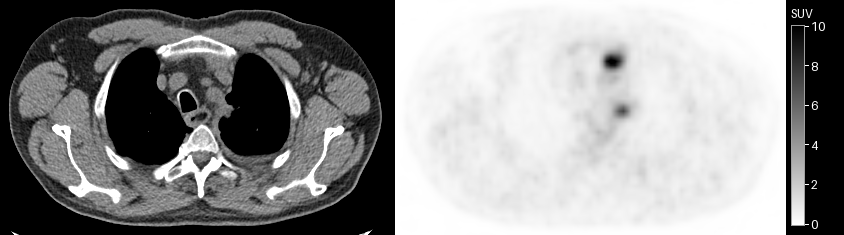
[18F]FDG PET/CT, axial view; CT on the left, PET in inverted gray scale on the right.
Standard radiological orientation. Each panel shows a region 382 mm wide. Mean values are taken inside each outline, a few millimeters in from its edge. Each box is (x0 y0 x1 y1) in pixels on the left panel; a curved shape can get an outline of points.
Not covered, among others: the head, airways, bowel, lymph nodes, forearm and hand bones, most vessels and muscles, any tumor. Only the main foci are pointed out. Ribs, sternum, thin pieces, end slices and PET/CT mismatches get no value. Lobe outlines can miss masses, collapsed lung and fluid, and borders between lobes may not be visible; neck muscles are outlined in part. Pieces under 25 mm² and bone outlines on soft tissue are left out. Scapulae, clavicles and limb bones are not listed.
Chest.
[{"structure": "left upper lobe", "location": "(222 51 288 158)", "uptake": "SUVmean about 0.7"}, {"structure": "right upper lobe", "location": "(106 43 192 166)", "uptake": "SUVmean about 0.5"}, {"structure": "left deep back muscles", "location": "(210 176 238 200)", "uptake": "SUVmean about 0.8"}, {"structure": "right deep back muscles", "location": "(164 176 196 200)", "uptake": "SUVmean about 0.8"}, {"structure": "sternum", "location": "(169 35 225 55)"}, {"structure": "vertebrae (parts of two levels)", "location": "(186 125 217 151) and (166 155 195 181) and (204 159 218 168) and (195 168 212 196) and (223 171 235 176)", "uptake": "SUVmean about 1.9"}, {"structure": "right ribs", "location": "outline 113,66 109,77 108,90 106,91 103,114 98,116 95,111 96,97 and (153 147 185 178) and (107 148 128 168)"}, {"structure": "left ribs", "location": "(286 82 299 117) and (273 151 288 167) and (218 153 233 167)"}]
Focal uptake in the chest, left of the midline, next to the sternum, at (206 48 231 81): peak over SUV 10, where the scale ends. There is a focus of increased uptake in the chest, left of the midline, next to the left upper lobe (peak SUV 7.2 in this picture), at (216 101 236 119).